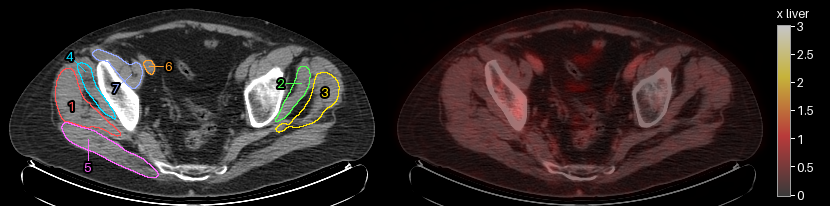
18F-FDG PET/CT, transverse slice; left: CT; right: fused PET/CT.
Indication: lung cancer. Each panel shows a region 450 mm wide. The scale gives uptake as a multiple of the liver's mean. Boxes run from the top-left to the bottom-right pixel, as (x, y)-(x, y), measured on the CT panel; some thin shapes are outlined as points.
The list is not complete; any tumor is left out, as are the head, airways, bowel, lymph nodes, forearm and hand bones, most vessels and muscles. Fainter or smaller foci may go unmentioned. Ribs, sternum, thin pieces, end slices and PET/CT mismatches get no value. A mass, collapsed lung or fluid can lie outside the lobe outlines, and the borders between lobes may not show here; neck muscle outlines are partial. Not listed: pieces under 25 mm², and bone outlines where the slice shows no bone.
Pelvic level.
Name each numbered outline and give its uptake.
1: right gluteus medius, about 0.3 x liver
2: left gluteus minimus, about 0.3 x liver
3: left gluteus medius, about 0.3 x liver
4: right gluteus minimus, about 0.4 x liver
5: right gluteus maximus, about 0.3 x liver
6: right external iliac vein
7: right iliopsoas muscle, about 0.4 x liver
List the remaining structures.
Left external iliac or femoral artery: (246, 56)-(254, 63)
Right external iliac artery: (138, 55)-(145, 61)
Left external iliac or femoral vein: (235, 62)-(248, 81)
Left gluteus maximus: outline (314, 124) (325, 127) (325, 134) (320, 142) (289, 151) (240, 175) (229, 174) (230, 169) (249, 154); about 0.3 x liver
Left iliopsoas muscle: (249, 48)-(293, 77); about 0.3 x liver
Left iliac bone and acetabulum: (245, 68)-(283, 127); about 0.2 x liver
Right iliac bone: (97, 60)-(138, 130); about 0.5 x liver
Sacrum: (155, 161)-(226, 180); about 0.2 x liver